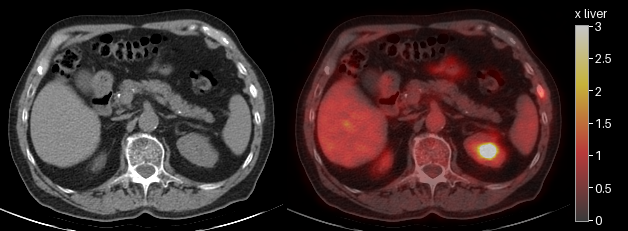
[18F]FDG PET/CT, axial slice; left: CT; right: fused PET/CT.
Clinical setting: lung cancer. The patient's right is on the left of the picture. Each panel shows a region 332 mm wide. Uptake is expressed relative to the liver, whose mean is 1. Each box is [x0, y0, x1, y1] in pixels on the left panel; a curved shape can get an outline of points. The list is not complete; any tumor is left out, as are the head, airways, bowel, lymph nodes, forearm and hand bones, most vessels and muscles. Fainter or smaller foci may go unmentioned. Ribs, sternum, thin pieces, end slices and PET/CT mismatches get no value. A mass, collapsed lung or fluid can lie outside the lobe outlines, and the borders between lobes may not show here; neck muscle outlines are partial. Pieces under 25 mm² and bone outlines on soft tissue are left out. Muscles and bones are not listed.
Abdomen.
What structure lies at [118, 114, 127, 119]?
IVC.
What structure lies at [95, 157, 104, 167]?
Right kidney.
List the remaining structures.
Gallbladder: [75, 70, 91, 92]
Left adrenal: [165, 114, 176, 119]
Left kidney: [177, 132, 217, 166]; about 3.0 x liver
Pancreas: outline 124,80 167,82 170,89 189,105 205,108 213,116 213,121 180,115 171,110 160,93 143,90 121,96 120,85; about 0.5 x liver
Liver: [31, 80, 100, 167]; here 1.0 times the whole liver's mean
Spleen: [221, 95, 250, 154]; about 0.7 x liver
Portal or splenic vein: [121, 94, 132, 103] and [156, 95, 165, 104]
Aorta: [138, 111, 158, 131]; about 0.8 x liver
On PET there is increased uptake at [191, 143, 210, 158], in or next to the left kidney (peak above the display maximum of 3 x liver).